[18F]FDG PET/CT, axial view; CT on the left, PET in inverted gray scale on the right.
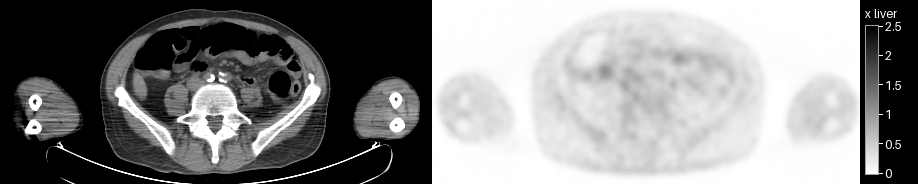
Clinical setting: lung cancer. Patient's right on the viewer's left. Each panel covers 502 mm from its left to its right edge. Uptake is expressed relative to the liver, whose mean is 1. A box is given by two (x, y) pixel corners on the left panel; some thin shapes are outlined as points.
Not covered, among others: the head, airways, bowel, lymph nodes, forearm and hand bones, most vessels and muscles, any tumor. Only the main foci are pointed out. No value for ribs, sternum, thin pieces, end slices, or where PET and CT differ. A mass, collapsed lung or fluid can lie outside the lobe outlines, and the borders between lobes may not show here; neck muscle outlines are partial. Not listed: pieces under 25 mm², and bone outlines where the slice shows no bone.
Level of the iliac crests.
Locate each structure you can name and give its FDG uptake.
Outlined structures:
Liver: (134, 78)-(144, 96)
Left common iliac artery: (218, 73)-(229, 82)
Right common iliac artery: (204, 72)-(213, 81)
Right common iliac vein: (191, 82)-(196, 87)
Left paraspinal muscles: (221, 140)-(251, 169); about 0.3 x liver
Right paraspinal muscles: (176, 134)-(209, 169); about 0.4 x liver
Left gluteus medius: outline (308, 109) (309, 118) (296, 135) (279, 144) (269, 145)
Right gluteus medius: outline (124, 112) (140, 121) (158, 143) (153, 145) (135, 132) (125, 121); about 0.3 x liver
Left psoas muscle: (241, 87)-(261, 106); about 0.3 x liver
Left iliopsoas muscle: (267, 106)-(292, 123)
Right psoas muscle: (164, 84)-(187, 113); about 0.3 x liver
Left iliac bone: outline (311, 82) (319, 89) (313, 103) (255, 154) (252, 144) (259, 134) (295, 109); about 0.5 x liver
Right iliac bone: outline (120, 86) (142, 113) (168, 132) (174, 146) (171, 154) (141, 120) (119, 104) (115, 91); about 0.6 x liver
Vertebra: outline (208, 85) (220, 85) (229, 89) (234, 96) (237, 110) (250, 122) (240, 123) (235, 128) (229, 127) (233, 134) (217, 144) (216, 162) (212, 161) (212, 147) (208, 140) (195, 133) (200, 126) (196, 125) (191, 129) (187, 123) (177, 120) (191, 111) (194, 96) (202, 87); about 0.6 x liver